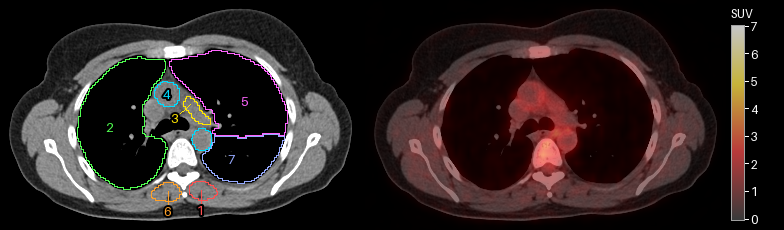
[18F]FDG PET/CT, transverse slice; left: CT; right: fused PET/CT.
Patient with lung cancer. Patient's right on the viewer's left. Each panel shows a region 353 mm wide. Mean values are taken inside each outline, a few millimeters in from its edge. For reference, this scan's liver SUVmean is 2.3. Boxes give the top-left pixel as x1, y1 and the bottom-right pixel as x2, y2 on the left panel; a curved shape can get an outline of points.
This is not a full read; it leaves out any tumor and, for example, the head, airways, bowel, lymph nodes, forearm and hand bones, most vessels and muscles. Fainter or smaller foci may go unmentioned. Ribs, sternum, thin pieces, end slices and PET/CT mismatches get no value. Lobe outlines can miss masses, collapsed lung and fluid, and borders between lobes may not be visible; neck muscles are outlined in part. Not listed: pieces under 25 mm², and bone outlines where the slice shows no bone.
Thoracic level.
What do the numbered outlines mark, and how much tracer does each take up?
1: left deep back muscles, SUVmean about 0.7
2: right upper lobe, SUVmean about 0.4, well below the liver
3: pulmonary artery
4: aorta, SUVmean about 1.7, below the liver
5: left upper lobe, SUVmean about 0.4, well below the liver
6: right deep back muscles, SUVmean about 0.8
7: left lower lobe, SUVmean about 0.4, well below the liver
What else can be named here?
Left scapula: outline 313,133 319,135 317,142 306,150 294,171 271,193 274,185 296,165 305,149 308,137
Right scapula: outline 47,139 55,143 65,168 75,182 90,194 92,200 69,178 58,157 47,151 44,143
Sternum: x1=162 y1=46 x2=187 y2=57
Vertebra: x1=168 y1=139 x2=196 y2=167 and x1=168 y1=173 x2=199 y2=189; SUVmean about 2.8
Right ribs: x1=75 y1=85 x2=88 y2=110 and x1=69 y1=127 x2=76 y2=147 and x1=78 y1=158 x2=96 y2=180
Left ribs: x1=257 y1=58 x2=279 y2=84 and x1=286 y1=99 x2=294 y2=123 and x1=280 y1=133 x2=291 y2=160